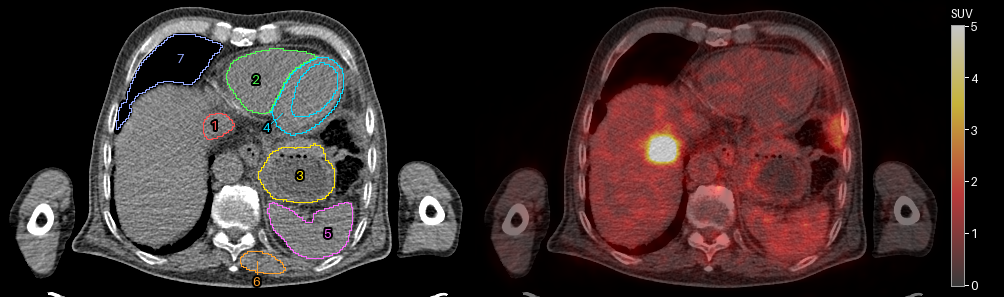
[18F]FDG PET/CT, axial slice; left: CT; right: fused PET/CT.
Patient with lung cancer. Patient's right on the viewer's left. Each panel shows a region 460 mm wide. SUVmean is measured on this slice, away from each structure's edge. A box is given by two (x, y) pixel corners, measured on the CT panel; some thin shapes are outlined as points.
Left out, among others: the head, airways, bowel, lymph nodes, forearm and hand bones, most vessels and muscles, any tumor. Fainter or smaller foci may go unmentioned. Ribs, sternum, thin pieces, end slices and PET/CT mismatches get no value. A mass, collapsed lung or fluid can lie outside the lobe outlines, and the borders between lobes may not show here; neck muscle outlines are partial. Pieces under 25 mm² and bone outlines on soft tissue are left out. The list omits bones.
Level of the lung bases and upper abdomen.
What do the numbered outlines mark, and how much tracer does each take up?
1: IVC, mean SUV 1.1
2: right ventricle, mean SUV 0.9
3: stomach with its contents, mean SUV 0.9
4: heart muscle, mean SUV 0.7
5: spleen, mean SUV 1.4
6: left paraspinal muscles, mean SUV 0.6
7: middle lobe of the right lung, mean SUV 0.2
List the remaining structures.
Liver: (115, 87)-(208, 243) and (286, 140)-(312, 147); mean SUV 1.2
Lower lobe of the right lung: outline (209, 187) (212, 198) (208, 218) (202, 233) (191, 244) (168, 253) (147, 252) (138, 246) (160, 248) (185, 237) (203, 215) and (112, 200)-(117, 223) and (209, 156)-(214, 162)
Right atrium: (207, 85)-(245, 116); mean SUV 0.9
Left ventricle: (292, 63)-(336, 115); mean SUV 0.9
Aorta: (213, 153)-(242, 182); mean SUV 1.0
Right paraspinal muscles: (180, 248)-(228, 269); mean SUV 0.6
There is also increased uptake at (174, 136)-(201, 161) (peak above the display maximum of SUV 5).